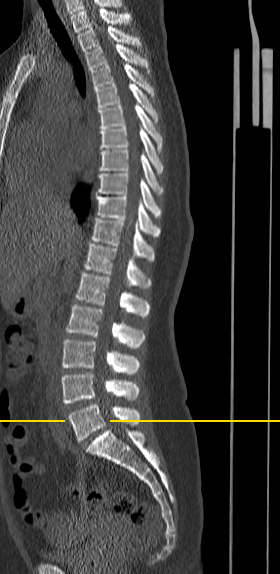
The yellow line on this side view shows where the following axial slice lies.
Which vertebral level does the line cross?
The slice is at L5.
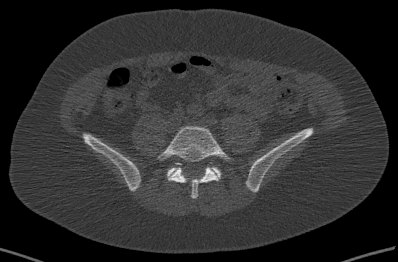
CT, axial slice, bone window.
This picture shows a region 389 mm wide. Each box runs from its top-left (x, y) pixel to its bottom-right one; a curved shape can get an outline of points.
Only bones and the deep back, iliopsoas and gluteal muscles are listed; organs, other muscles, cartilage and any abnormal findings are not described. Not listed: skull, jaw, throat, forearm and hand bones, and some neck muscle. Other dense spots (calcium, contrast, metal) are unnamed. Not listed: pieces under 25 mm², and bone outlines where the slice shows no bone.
[{"structure": "L5", "location": "(158, 126) to (230, 161) and (191, 168) to (217, 198) and (169, 168) to (185, 181)"}, {"structure": "left iliac bone", "location": "outline (307, 128) (312, 128) (312, 133) (280, 156) (265, 172) (258, 190) (251, 191) (245, 183) (254, 161)"}, {"structure": "right iliac bone", "location": "outline (84, 133) (135, 165) (140, 175) (135, 190) (130, 190) (114, 163) (84, 141)"}, {"structure": "left paraspinal muscles", "location": "(201, 180) to (246, 213)"}, {"structure": "right paraspinal muscles", "location": "(141, 176) to (189, 213)"}, {"structure": "left gluteus medius", "location": "(265, 153) to (298, 182)"}, {"structure": "right gluteus medius", "location": "(96, 156) to (120, 181)"}, {"structure": "left psoas muscle", "location": "(219, 114) to (258, 150)"}, {"structure": "left iliacus muscle", "location": "(259, 145) to (269, 153)"}, {"structure": "right psoas muscle", "location": "(131, 113) to (169, 152)"}]